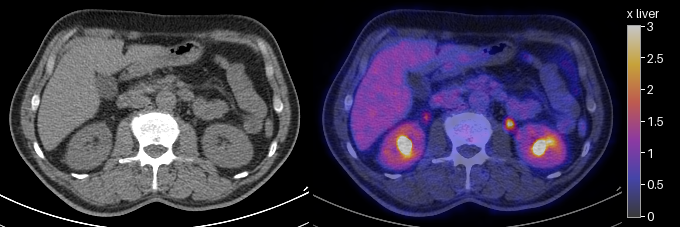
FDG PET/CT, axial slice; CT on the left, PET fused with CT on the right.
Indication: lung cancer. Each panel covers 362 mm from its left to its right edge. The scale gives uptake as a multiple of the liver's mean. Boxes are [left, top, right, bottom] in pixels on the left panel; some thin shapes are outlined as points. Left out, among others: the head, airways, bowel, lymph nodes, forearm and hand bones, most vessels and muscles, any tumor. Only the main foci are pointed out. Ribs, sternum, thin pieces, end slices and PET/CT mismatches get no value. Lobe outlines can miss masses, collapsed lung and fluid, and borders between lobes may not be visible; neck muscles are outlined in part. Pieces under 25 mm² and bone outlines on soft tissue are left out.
Abdomen.
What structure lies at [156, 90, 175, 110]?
Aorta, about 0.7 x liver.
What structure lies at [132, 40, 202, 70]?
Stomach with its contents, about 0.5 x liver.
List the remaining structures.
Left ribs: [269, 142, 276, 156] and [235, 172, 247, 178]
Right psoas muscle: [115, 122, 132, 154]; about 0.3 x liver
Left kidney: [201, 124, 252, 167]; about 1.7 x liver
Vertebra: outline 151,113 168,115 175,123 175,135 170,146 150,143 141,148 152,159 169,151 174,156 156,168 155,187 154,169 150,163 142,164 138,158 119,161 138,155 139,123 144,115; about 0.7 x liver
Liver: [37, 38, 165, 150]; here 1.0 times the whole liver's mean
Gallbladder: [96, 75, 117, 97]; about 0.3 x liver
Right paraspinal muscles: [76, 166, 150, 200]; about 0.3 x liver
Right ribs: [32, 99, 37, 108] and [34, 143, 42, 157] and [72, 174, 86, 178]
Left psoas muscle: [179, 124, 195, 153]; about 0.2 x liver
Left paraspinal muscles: [160, 164, 225, 197]; about 0.3 x liver
IVC: [130, 95, 150, 107]
Right kidney: [66, 124, 111, 169]; about 2.1 x liver
Pancreas: [132, 80, 163, 93]
On PET there is increased uptake at [218, 136, 242, 156], in or next to the left kidney (peak above the display maximum of 3 x liver). On PET there is increased uptake at [83, 135, 99, 158], in or next to the right kidney (peak above the display maximum of 3 x liver).
There is also increased uptake at [193, 120, 200, 128] (peak above the display maximum of 3 x liver).